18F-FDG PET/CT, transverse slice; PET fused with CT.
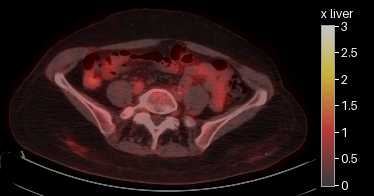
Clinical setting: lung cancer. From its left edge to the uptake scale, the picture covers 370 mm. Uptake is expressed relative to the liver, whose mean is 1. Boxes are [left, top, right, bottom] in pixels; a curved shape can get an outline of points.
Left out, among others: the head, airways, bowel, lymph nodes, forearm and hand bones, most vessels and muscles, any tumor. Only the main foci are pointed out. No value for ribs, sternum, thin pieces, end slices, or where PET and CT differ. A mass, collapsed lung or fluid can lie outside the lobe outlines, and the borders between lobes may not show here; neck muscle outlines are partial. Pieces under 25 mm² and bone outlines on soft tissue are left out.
Level of the iliac crests.
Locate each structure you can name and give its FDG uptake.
Left iliac artery: [178, 87, 182, 93]. The right iliac artery is at [136, 82, 142, 85]. Left iliac vein at [170, 88, 180, 99]. The right iliac vein is at [133, 84, 142, 93]. Left paraspinal muscles [159, 134, 195, 156]: about 0.2 x liver. The right paraspinal muscles are at [111, 125, 150, 154], about 0.3 x liver. Left gluteus medius, outline 253,107 258,111 250,120 220,137 215,137 230,120, about 0.2 x liver. The right gluteus medius is at outline 65,91 84,105 92,115 94,123 90,122 68,100 65,96. The left psoas muscle is at [182, 86, 206, 111], about 0.3 x liver. The left iliacus muscle is at [211, 112, 227, 119]. Right psoas muscle, [107, 81, 131, 104], about 0.4 x liver. Right iliacus muscle at [86, 97, 100, 105]. Left iliac bone outline 259,90 266,92 262,104 243,111 223,124 205,148 202,149 196,143 206,123 231,114 250,101: about 0.6 x liver. The right iliac bone is at outline 56,73 61,73 75,91 109,114 113,125 111,133 104,134 87,107 55,81, about 0.6 x liver. Sacrum: [121, 110, 130, 118] and [185, 118, 193, 125]. Vertebra, [135, 89, 176, 113] and outline 144,117 147,117 155,126 159,126 164,121 170,121 173,125 173,128 166,128 157,136 154,147 152,147 153,137 151,132 143,123 138,121, about 0.7 x liver.